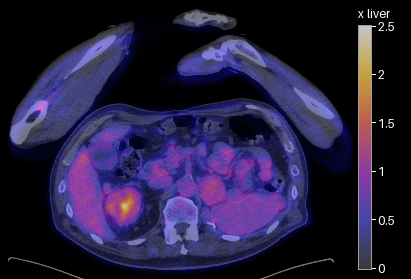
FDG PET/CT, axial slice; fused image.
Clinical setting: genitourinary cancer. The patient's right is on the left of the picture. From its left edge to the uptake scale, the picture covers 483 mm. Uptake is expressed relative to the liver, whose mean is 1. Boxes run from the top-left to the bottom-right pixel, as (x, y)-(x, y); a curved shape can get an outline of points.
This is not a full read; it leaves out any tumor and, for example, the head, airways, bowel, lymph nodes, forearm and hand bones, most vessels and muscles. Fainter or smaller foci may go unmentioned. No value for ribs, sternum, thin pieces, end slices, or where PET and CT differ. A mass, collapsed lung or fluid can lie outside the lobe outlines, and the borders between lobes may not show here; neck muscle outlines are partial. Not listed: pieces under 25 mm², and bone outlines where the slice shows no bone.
The slice passes through the abdomen.
Anatomy and uptake:
- Gallbladder: (87, 142)-(118, 170); about 0.6 x liver
- Right kidney: (107, 190)-(140, 224); about 1.4 x liver
- Liver: (66, 147)-(116, 240) and (91, 125)-(132, 145); mean uptake on this slice 0.9 times the whole liver's mean
- Pancreas: (160, 147)-(184, 172); about 0.7 x liver
- Spleen: (212, 193)-(280, 235); about 0.8 x liver
- Aorta: (176, 177)-(196, 196); about 0.8 x liver
- IVC: (149, 175)-(171, 189); about 0.7 x liver
- Left paraspinal muscles: (189, 234)-(232, 254); about 0.2 x liver
- Right paraspinal muscles: (125, 238)-(178, 256); about 0.2 x liver
- Vertebrae (parts of two levels): (164, 196)-(198, 243) and (186, 231)-(191, 239) and (171, 234)-(180, 242) and (181, 246)-(186, 253); about 0.6 x liver
- Right ribs: (59, 180)-(64, 191) and (66, 204)-(72, 216) and (90, 234)-(101, 242) and (128, 239)-(143, 245)
- Left ribs: (285, 142)-(292, 150) and (291, 164)-(298, 174) and (292, 185)-(297, 197) and (267, 221)-(278, 233) and (222, 236)-(238, 240)
Increased uptake in or close to the right kidney lies at (122, 203)-(127, 209); up to 2.4 x liver.